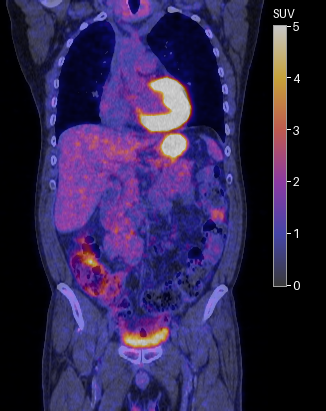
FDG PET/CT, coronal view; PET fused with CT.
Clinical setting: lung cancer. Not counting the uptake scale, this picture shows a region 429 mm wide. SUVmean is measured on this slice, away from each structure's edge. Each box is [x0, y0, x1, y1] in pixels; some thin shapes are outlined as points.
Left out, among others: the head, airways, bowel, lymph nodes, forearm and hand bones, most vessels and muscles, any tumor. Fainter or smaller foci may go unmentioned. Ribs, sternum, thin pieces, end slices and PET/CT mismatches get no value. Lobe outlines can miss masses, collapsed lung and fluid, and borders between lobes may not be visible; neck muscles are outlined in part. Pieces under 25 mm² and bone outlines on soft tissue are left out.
The plane lies in the middle of the trunk.
Urinary bladder, [121, 332, 166, 348], peak above SUV 5, the top of the scale. The liver is at [54, 124, 160, 232], SUVmean 1.9. Left lower lobe, [188, 96, 224, 140], SUVmean 0.4. Right lower lobe, [55, 113, 99, 138], SUVmean 0.4. The right middle lobe is at [57, 75, 105, 117], SUVmean 0.4. Left upper lobe, [147, 13, 221, 108], SUVmean 0.5. Right upper lobe [59, 23, 114, 85]: SUVmean 0.5. Pancreas, [120, 175, 138, 211] and [148, 158, 191, 172], SUVmean 2.0. The spleen is at [200, 135, 221, 160], SUVmean 1.7. Stomach [154, 133, 188, 159]: above SUV 5, the top of the scale. Left thyroid lobe [134, 0, 147, 22]: SUVmean 1.9. Right thyroid lobe, [120, 0, 133, 22], SUVmean 1.9. The myocardium is at outline 155,79 173,79 182,86 185,92 190,103 190,112 187,119 178,127 155,130 154,128 145,127 142,123 141,118 151,124 173,124 183,112 183,103 173,87 170,85 150,87 151,81, above SUV 5, the top of the scale. Left atrium, [134, 94, 146, 113], SUVmean 1.7. The right atrium is at [101, 81, 131, 125], SUVmean 1.3. Left ventricle, [141, 86, 182, 123], above SUV 5, the top of the scale. Aorta, [120, 41, 143, 93], SUVmean 1.3. Left external iliac artery: [172, 321, 178, 329]. The right iliac artery is at [106, 310, 112, 322]. Left external iliac or femoral vein: [171, 328, 177, 346]. Right external iliac or femoral vein: [108, 323, 113, 337]. Inferior vena cava at [118, 126, 129, 134]. Portal and splenic vein [106, 161, 133, 175] and [151, 167, 158, 174]: SUVmean 1.4. The pulmonary artery is at [136, 54, 154, 72], SUVmean 1.5. The left gluteus medius is at [220, 317, 227, 327]. Right gluteus medius: [52, 310, 60, 335]. The left gluteus minimus is at [212, 300, 223, 327], SUVmean 0.6. Right gluteus minimus [61, 297, 72, 329]: SUVmean 0.6. The left iliopsoas is at [179, 291, 211, 365], SUVmean 0.7. Right iliopsoas [73, 293, 105, 372]: SUVmean 0.7. Left ilium, outline 218,285 224,285 227,290 216,300 211,314 207,318 204,318 204,313 212,297 212,293, SUVmean 1.1. Left pubic bone [142, 345, 161, 363]: SUVmean 1.2. Right ilium, outline 59,283 65,283 77,300 83,323 82,327 79,326 78,321 73,316 73,310 68,298 57,288, SUVmean 1.2. The right pubic bone is at [118, 345, 139, 363], SUVmean 1.4. Right humerus [40, 0, 61, 7]: SUVmean 0.6. Right ribs: [94, 13, 105, 20] and [80, 23, 86, 29] and [67, 39, 72, 46] and [59, 58, 63, 65] and [54, 81, 58, 87] and [52, 98, 56, 106] and [50, 114, 55, 125] and [51, 135, 55, 145] and [51, 156, 55, 164] and [49, 180, 55, 189]. Left ribs at [167, 8, 180, 12] and [191, 15, 199, 22] and [205, 30, 211, 38] and [212, 49, 217, 57] and [218, 68, 222, 76] and [222, 84, 227, 93] and [223, 103, 227, 112] and [225, 124, 229, 134] and [225, 146, 229, 155] and [226, 175, 232, 181].
There is also increased uptake at [87, 259, 94, 264] (peak above SUV 5, the top of the scale), outside the named organs.